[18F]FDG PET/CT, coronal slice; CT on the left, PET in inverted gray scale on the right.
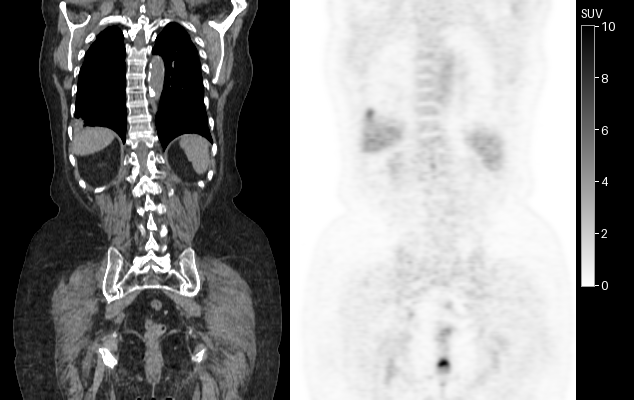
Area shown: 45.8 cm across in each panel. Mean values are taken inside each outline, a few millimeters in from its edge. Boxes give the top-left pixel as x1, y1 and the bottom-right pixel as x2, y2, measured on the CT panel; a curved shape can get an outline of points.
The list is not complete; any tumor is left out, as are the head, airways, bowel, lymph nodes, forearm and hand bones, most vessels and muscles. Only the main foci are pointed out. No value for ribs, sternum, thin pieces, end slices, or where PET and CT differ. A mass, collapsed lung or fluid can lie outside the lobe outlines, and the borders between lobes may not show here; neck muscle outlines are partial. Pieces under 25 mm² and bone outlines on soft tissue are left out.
The plane lies in the back part of the trunk.
Structures:
Liver: x1=72 y1=128 x2=113 y2=153; SUVmean 3.0
Left lower lobe: x1=152 y1=26 x2=212 y2=148; SUVmean 0.6
Right lower lobe: x1=74 y1=37 x2=125 y2=143; SUVmean 0.6 away from the focus
Left upper lobe: x1=166 y1=23 x2=181 y2=29
Right upper lobe: x1=92 y1=26 x2=122 y2=45; SUVmean 0.8
Spleen: x1=180 y1=135 x2=209 y2=174; SUVmean 2.6
Aorta: x1=148 y1=56 x2=163 y2=101; SUVmean 2.4
Left deep back muscles: x1=157 y1=189 x2=195 y2=248 and x1=146 y1=0 x2=164 y2=18 and x1=167 y1=188 x2=171 y2=190; SUVmean 0.8
Right deep back muscles: x1=103 y1=191 x2=141 y2=259 and x1=120 y1=0 x2=138 y2=22; SUVmean 0.7
Left gluteus maximus: x1=204 y1=258 x2=253 y2=399; SUVmean 0.8
Right gluteus maximus: x1=52 y1=263 x2=95 y2=399; SUVmean 0.8
Right gluteus medius: x1=96 y1=256 x2=105 y2=280
Left ilium: x1=180 y1=247 x2=198 y2=295; SUVmean 1.3
Left ischium: x1=191 y1=349 x2=202 y2=362
Right ilium: x1=103 y1=247 x2=121 y2=301; SUVmean 1.4
Right ischium: x1=99 y1=347 x2=116 y2=367; SUVmean 1.1
Sacrum: x1=117 y1=263 x2=185 y2=297; SUVmean 1.2
Left scapula: outline 231,0 243,0 245,6 243,10 236,14 223,33 221,64 217,80 213,81 221,59 221,40 219,33 209,23 210,21 221,23 230,15 233,10; SUVmean 1.0
Right scapula: outline 60,2 63,2 66,17 73,25 80,25 88,18 88,22 85,25 76,27 72,32 70,40 70,69 68,69 70,30 60,10
Vertebrae (parts of 17 levels): x1=140 y1=5 x2=144 y2=13 and x1=137 y1=16 x2=147 y2=24 and x1=123 y1=18 x2=140 y2=32 and x1=144 y1=19 x2=158 y2=32 and x1=129 y1=33 x2=135 y2=39 and x1=145 y1=33 x2=149 y2=43 and x1=127 y1=47 x2=146 y2=62 and x1=126 y1=63 x2=144 y2=76 and x1=126 y1=77 x2=144 y2=90 and x1=126 y1=91 x2=146 y2=104 and x1=127 y1=104 x2=149 y2=118 and x1=128 y1=119 x2=152 y2=134 and x1=129 y1=135 x2=153 y2=148 and x1=147 y1=151 x2=154 y2=171 and x1=130 y1=153 x2=137 y2=174 and x1=136 y1=165 x2=164 y2=195 and x1=126 y1=170 x2=134 y2=181 and x1=155 y1=182 x2=160 y2=192 and x1=132 y1=188 x2=136 y2=195 and x1=168 y1=189 x2=172 y2=195 and x1=140 y1=196 x2=159 y2=215 and x1=160 y1=204 x2=165 y2=213 and x1=147 y1=214 x2=155 y2=229 and x1=163 y1=226 x2=166 y2=234 and x1=159 y1=228 x2=162 y2=234 and x1=145 y1=233 x2=158 y2=250 and x1=136 y1=251 x2=166 y2=266; SUVmean 1.7
Right ribs: x1=100 y1=16 x2=122 y2=24 and x1=123 y1=30 x2=127 y2=38 and x1=86 y1=33 x2=93 y2=43 and x1=125 y1=44 x2=129 y2=52 and x1=78 y1=51 x2=83 y2=60 and x1=73 y1=67 x2=78 y2=76 and x1=71 y1=86 x2=75 y2=95 and x1=70 y1=105 x2=73 y2=117 and x1=68 y1=128 x2=70 y2=139 and x1=70 y1=156 x2=73 y2=164 and x1=124 y1=156 x2=128 y2=164 and x1=79 y1=179 x2=83 y2=187 and x1=95 y1=188 x2=102 y2=192
Left ribs: x1=159 y1=19 x2=168 y2=25 and x1=183 y1=23 x2=195 y2=32 and x1=151 y1=33 x2=155 y2=39 and x1=196 y1=39 x2=202 y2=46 and x1=147 y1=46 x2=151 y2=53 and x1=199 y1=51 x2=205 y2=59 and x1=202 y1=65 x2=207 y2=73 and x1=203 y1=81 x2=207 y2=88 and x1=204 y1=98 x2=207 y2=108 and x1=210 y1=118 x2=212 y2=129 and x1=213 y1=144 x2=215 y2=155 and x1=156 y1=156 x2=163 y2=162 and x1=208 y1=172 x2=212 y2=180 and x1=198 y1=181 x2=203 y2=187
There is a focus of increased uptake in the right lower lobe (peak SUV 4.8 in this picture), at x1=77 y1=111 x2=81 y2=117.
Further areas of uptake in the abdomen or pelvis: x1=147 y1=358 x2=158 y2=367; peak SUV 9.8 in this picture.